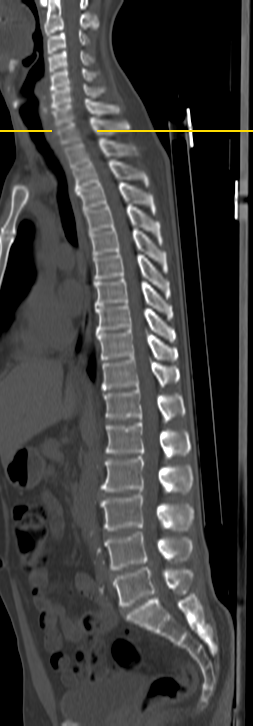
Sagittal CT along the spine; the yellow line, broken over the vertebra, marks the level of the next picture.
Level: T1.
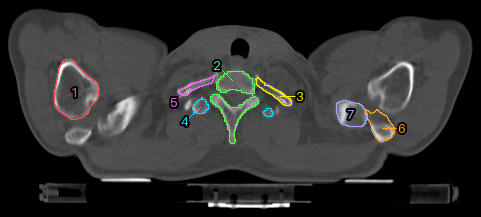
CT, axial slice, bone window.
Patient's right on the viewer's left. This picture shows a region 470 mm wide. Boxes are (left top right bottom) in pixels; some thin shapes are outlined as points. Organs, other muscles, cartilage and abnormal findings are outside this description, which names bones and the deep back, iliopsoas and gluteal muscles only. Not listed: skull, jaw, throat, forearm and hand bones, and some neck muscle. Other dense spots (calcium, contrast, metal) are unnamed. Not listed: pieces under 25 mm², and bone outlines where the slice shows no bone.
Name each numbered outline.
1: right humerus
2: T1 vertebra
3: left 1st rib
4: T2 vertebra
5: right 1st rib
6: left scapula
7: left clavicle
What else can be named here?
Right 2nd rib: (185 100 192 108)
Right clavicle: (97 97 137 134)
Left humerus: (368 60 414 115)
Right scapula: (65 119 97 144)
Left deep back muscles: (238 114 268 145)
Right deep back muscles: (195 112 224 142)